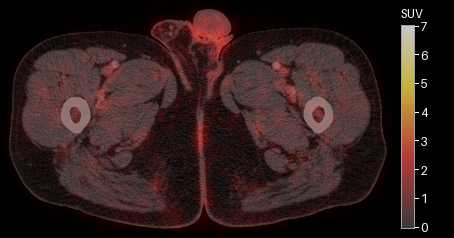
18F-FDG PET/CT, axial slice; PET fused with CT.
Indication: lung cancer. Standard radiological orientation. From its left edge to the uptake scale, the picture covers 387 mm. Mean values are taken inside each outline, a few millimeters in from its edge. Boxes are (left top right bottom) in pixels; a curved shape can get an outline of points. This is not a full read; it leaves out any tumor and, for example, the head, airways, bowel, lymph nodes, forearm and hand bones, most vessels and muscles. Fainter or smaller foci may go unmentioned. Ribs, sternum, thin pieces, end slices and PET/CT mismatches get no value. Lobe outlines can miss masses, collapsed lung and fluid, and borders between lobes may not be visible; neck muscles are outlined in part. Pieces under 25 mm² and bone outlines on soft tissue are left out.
Upper thighs.
The left gluteus maximus is at (263 147 337 202), SUVmean 0.4. Right gluteus maximus, (61 152 151 207), SUVmean 0.5. Left femur (304 96 332 132): SUVmean 0.9. Right femur (61 97 90 133): SUVmean 0.7.